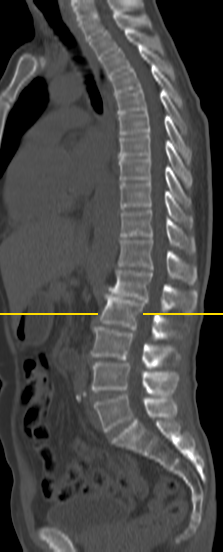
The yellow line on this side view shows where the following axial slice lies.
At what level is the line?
The line crosses the L2 vertebral body.
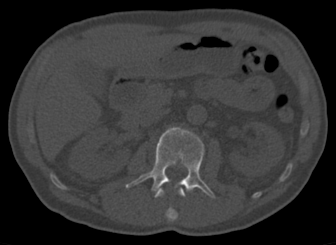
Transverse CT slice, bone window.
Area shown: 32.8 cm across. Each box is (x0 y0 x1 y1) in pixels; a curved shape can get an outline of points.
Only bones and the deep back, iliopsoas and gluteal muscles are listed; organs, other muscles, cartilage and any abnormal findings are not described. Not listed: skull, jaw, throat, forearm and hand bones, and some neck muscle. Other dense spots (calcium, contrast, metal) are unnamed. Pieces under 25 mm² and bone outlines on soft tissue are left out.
Structures:
Part of L1: (167 209 175 219) and (156 189 162 194)
L2 vertebra: (126 127 212 194)
Left 10th rib: (301 129 308 134)
Left 11th rib: (280 163 291 180)
Left 12th rib: (253 192 260 197)
Right 11th rib: (50 172 66 188)
Left deep back muscles: (179 192 238 225)
Right deep back muscles: (104 186 166 223)
Left psoas: (204 140 218 179)
Right psoas: (129 146 145 172)